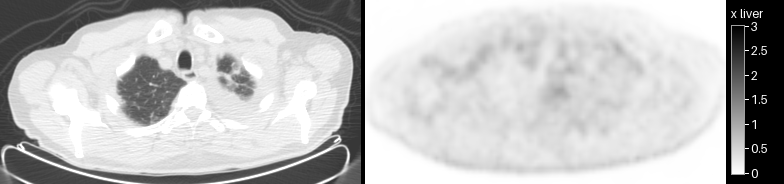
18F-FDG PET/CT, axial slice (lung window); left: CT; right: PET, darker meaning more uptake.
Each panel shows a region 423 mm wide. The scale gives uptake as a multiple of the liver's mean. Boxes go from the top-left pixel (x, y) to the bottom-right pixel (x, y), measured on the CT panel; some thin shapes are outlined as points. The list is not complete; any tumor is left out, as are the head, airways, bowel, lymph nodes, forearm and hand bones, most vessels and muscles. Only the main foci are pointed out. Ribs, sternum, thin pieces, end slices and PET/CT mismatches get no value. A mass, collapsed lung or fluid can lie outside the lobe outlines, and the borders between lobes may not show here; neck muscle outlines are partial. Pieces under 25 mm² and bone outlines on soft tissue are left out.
Level of the thoracic inlet.
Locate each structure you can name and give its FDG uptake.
| Structure | Location | Uptake |
|---|---|---|
| left upper lobe | (217, 54) to (254, 99) | - |
| right upper lobe | (116, 54) to (186, 125) | mean uptake 0.3 times the liver's |
| right thyroid lobe | (172, 40) to (182, 48) | - |
| left deep back muscles | (197, 124) to (223, 146) | mean uptake 0.3 times the liver's |
| right deep back muscles | (161, 126) to (188, 148) | mean uptake 0.4 times the liver's |
| left clavicle | (196, 26) to (223, 43) | - |
| right clavicle | (146, 21) to (170, 43) | mean uptake 0.4 times the liver's |
| right humerus | (49, 83) to (76, 105) | - |
| left scapula | outline (301, 80) (312, 82) (316, 89) (315, 94) (304, 104) (311, 122) (306, 142) (302, 140) (302, 127) (293, 113) (276, 119) | mean uptake 0.3 times the liver's |
| right scapula | outline (76, 95) (82, 104) (100, 111) (101, 123) (86, 123) (82, 127) (79, 136) (81, 156) (75, 154) (69, 135) (71, 119) (54, 109) (54, 105) (67, 102) | mean uptake 0.4 times the liver's |
| vertebrae (parts of two levels) | (178, 83) to (205, 107) and (164, 111) to (186, 133) and (200, 111) to (208, 118) and (200, 116) to (208, 120) and (210, 120) to (223, 130) | mean uptake 0.8 times the liver's |
| right ribs | (117, 57) to (133, 75) and (108, 97) to (117, 113) and outline (176, 109) (162, 129) (141, 135) (129, 132) (161, 122) | - |
| left ribs | (244, 63) to (260, 77) and (260, 96) to (271, 111) and (226, 121) to (241, 127) | - |